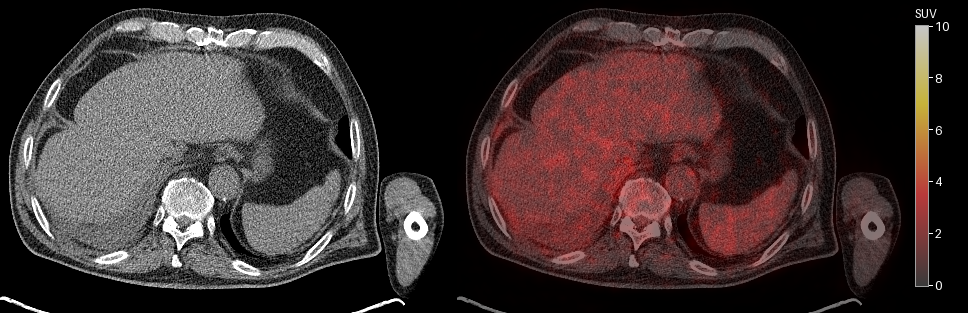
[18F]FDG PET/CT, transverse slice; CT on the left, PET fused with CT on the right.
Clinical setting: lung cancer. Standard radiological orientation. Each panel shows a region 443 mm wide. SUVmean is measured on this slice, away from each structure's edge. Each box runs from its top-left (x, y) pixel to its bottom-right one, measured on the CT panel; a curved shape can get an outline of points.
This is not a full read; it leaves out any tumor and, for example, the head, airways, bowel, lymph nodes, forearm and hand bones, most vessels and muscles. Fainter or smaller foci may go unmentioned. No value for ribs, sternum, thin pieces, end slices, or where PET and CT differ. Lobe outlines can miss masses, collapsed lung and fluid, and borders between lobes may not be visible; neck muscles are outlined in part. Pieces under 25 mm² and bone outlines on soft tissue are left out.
Lower chest and upper abdomen.
The liver is at (35, 51) to (259, 221), SUVmean about 1.9. Left lower lobe at (221, 216) to (246, 253). The left upper lobe is at (338, 116) to (350, 153). Spleen (241, 171) to (340, 253): SUVmean about 2.0. Stomach at (250, 139) to (273, 181). Aorta, (209, 165) to (239, 200), SUVmean about 1.6. The inferior vena cava is at (160, 144) to (180, 156). The left deep back muscles are at (184, 242) to (229, 275), SUVmean about 0.8. Right deep back muscles (127, 236) to (173, 267): SUVmean about 1.0. The left humerus is at (404, 211) to (427, 240), SUVmean about 0.5. Sternum: (203, 27) to (223, 44). Vertebrae (parts of three levels) (163, 177) to (213, 212) and (164, 216) to (176, 226) and (187, 221) to (200, 229) and outline (164, 224) (176, 228) (181, 233) (200, 230) (202, 235) (189, 238) (178, 249) (174, 236) (163, 229) and (172, 256) to (180, 266): SUVmean about 1.9. Right ribs at (44, 79) to (60, 106) and (24, 136) to (32, 163) and (30, 197) to (51, 235) and (154, 207) to (164, 225) and (93, 251) to (126, 263). Left ribs: (317, 56) to (326, 66) and (351, 119) to (359, 155) and (344, 182) to (354, 210) and (206, 216) to (214, 234) and (298, 231) to (331, 264) and (234, 261) to (260, 275).